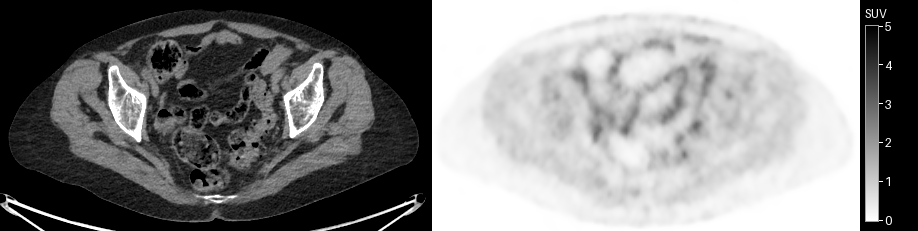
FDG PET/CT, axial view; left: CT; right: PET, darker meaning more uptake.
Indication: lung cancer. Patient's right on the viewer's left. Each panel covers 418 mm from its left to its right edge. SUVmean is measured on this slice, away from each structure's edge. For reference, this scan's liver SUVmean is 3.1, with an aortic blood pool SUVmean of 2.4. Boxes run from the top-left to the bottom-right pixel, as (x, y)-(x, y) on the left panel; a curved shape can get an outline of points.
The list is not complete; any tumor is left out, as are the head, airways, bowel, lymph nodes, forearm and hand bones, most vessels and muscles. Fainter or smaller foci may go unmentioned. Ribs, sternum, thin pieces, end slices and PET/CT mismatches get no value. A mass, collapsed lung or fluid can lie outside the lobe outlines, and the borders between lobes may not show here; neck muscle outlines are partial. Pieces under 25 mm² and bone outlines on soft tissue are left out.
The slice passes through the pelvis.
On this slice:
Left external iliac or femoral artery: (272, 69)-(284, 80)
Right external iliac or femoral artery: (141, 69)-(152, 81)
Left external iliac or femoral vein: (271, 81)-(278, 94)
Right external iliac or femoral vein: (151, 80)-(158, 97)
Left gluteus maximus: outline (357, 133) (360, 147) (354, 155) (314, 169) (271, 195) (259, 198) (248, 195) (254, 184) (300, 155) (336, 138); SUVmean 0.8
Right gluteus maximus: outline (63, 128) (96, 139) (146, 164) (188, 195) (191, 201) (178, 203) (169, 200) (80, 156) (72, 149); SUVmean 0.9
Left gluteus medius: outline (348, 67) (355, 69) (362, 78) (369, 119) (359, 132) (311, 142) (311, 135) (324, 130) (346, 107) (348, 90) (343, 72); SUVmean 0.8
Right gluteus medius: (53, 71)-(96, 135); SUVmean 0.8
Left gluteus minimus: outline (333, 65) (341, 71) (342, 97) (326, 122) (309, 133) (329, 94) (328, 72); SUVmean 0.9
Right gluteus minimus: outline (90, 67) (98, 71) (98, 93) (118, 129) (104, 123) (83, 98) (81, 89); SUVmean 0.8
Left iliopsoas: outline (316, 53) (323, 59) (315, 63) (296, 86) (284, 88) (284, 78); SUVmean 1.0
Right iliopsoas: outline (112, 57) (144, 80) (146, 90) (143, 93) (134, 90) (118, 69) (108, 62); SUVmean 1.0
Left ilium and acetabulum: (285, 63)-(323, 137); SUVmean 1.2
Right ilium and acetabulum: (108, 66)-(145, 140); SUVmean 1.3
Coccyx or lowest sacrum: (202, 195)-(234, 202)